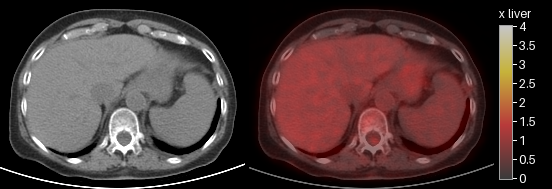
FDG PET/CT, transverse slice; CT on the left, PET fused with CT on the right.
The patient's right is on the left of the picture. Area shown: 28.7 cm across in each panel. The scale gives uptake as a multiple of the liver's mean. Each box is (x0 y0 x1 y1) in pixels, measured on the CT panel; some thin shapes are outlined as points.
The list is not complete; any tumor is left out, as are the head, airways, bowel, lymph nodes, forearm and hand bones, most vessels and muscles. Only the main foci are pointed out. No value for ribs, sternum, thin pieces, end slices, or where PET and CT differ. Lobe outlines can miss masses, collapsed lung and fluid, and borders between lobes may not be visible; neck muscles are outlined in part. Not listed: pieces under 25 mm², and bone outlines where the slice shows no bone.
Lower chest and upper abdomen.
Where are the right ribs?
At (32 49 43 60) and (23 72 30 84) and (21 99 25 114) and (32 136 45 150) and (99 140 106 146) and (67 158 80 162).
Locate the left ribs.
At (181 38 187 43) and (203 49 214 61) and (216 74 222 84) and (221 98 225 113) and (204 134 215 147) and (168 158 180 162).
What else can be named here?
Left lower lobe: outline 219,101 217,123 207,141 199,147 189,152 174,153 161,150 155,143 155,140 159,140 178,149 198,143 209,132
Aorta: (126 92 146 110); mean uptake 0.8 times the liver's
Liver: (28 34 162 151); mean uptake on this slice 1.0 times the whole liver's mean
Right lower lobe: (69 147 90 156)
Left deep back muscles: (128 153 165 169); mean uptake 0.5 times the liver's
Vertebra: (107 108 140 154); mean uptake 1.0 times the liver's
Right deep back muscles: (85 153 120 168); mean uptake 0.5 times the liver's
Spleen: (150 75 214 144); mean uptake 0.8 times the liver's
Stomach: (137 62 172 98); mean uptake 1.0 times the liver's
Inferior vena cava: (94 88 110 102)